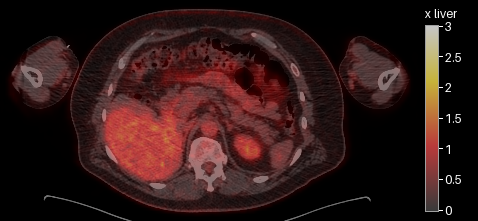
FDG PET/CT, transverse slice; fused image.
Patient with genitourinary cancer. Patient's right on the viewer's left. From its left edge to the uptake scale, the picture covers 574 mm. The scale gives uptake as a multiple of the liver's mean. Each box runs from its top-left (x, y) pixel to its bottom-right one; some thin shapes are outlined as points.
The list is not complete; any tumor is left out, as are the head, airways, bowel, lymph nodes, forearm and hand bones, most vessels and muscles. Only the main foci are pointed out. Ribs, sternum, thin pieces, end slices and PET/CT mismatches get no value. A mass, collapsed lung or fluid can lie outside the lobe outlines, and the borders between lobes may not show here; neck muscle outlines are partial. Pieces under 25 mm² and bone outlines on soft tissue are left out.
Abdomen.
The left adrenal gland is at (224, 119) to (237, 131). Right adrenal gland at (182, 132) to (187, 149). Gallbladder: (129, 75) to (134, 81). Left kidney, (234, 136) to (258, 158), mean uptake 1.2 times the liver's. Liver (106, 93) to (184, 180): mean uptake on this slice 1.0 times the whole liver's mean. Pancreas outline (190, 86) (212, 89) (228, 101) (231, 99) (241, 106) (244, 114) (263, 121) (270, 128) (277, 130) (277, 134) (270, 137) (270, 142) (262, 141) (255, 131) (235, 123) (226, 105) (212, 97) (197, 104) (190, 103) (190, 111) (181, 115) (177, 108) (178, 98) (182, 91): mean uptake 0.5 times the liver's. Spleen, (268, 139) to (292, 168), mean uptake 0.5 times the liver's. Aorta (201, 119) to (218, 136): mean uptake 0.8 times the liver's. Inferior vena cava: (181, 120) to (192, 130). Portal and splenic vein at (217, 103) to (229, 116) and (190, 104) to (197, 109). Left deep back muscles (216, 173) to (253, 193): mean uptake 0.2 times the liver's. Right deep back muscles, (166, 176) to (204, 197), mean uptake 0.2 times the liver's. Left humerus, (378, 68) to (399, 90), mean uptake 0.2 times the liver's. The right humerus is at (21, 65) to (42, 86), mean uptake 0.2 times the liver's. The vertebrae (parts of two levels) are at (189, 138) to (225, 179) and (199, 173) to (220, 191), mean uptake 0.6 times the liver's. Right ribs at (119, 59) to (123, 67) and (108, 84) to (111, 94) and (102, 109) to (106, 121) and (105, 147) to (117, 162) and (150, 183) to (165, 187). Left ribs: (291, 63) to (299, 76) and (301, 92) to (304, 100) and (302, 117) to (305, 127) and (290, 149) to (300, 164) and (254, 176) to (267, 182).